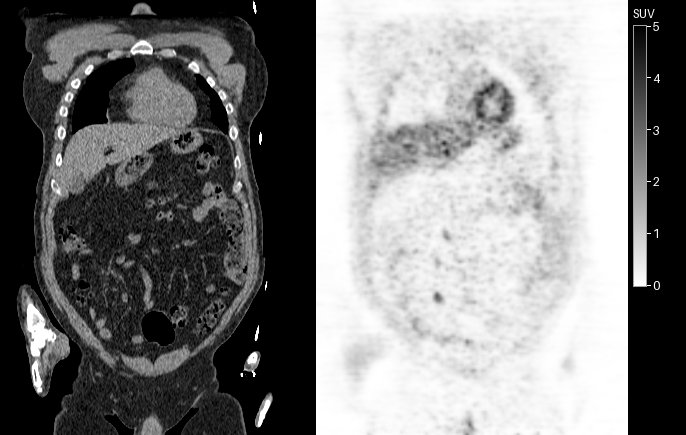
PET/CT with FDG, coronal slice; left: CT; right: PET, darker meaning more uptake.
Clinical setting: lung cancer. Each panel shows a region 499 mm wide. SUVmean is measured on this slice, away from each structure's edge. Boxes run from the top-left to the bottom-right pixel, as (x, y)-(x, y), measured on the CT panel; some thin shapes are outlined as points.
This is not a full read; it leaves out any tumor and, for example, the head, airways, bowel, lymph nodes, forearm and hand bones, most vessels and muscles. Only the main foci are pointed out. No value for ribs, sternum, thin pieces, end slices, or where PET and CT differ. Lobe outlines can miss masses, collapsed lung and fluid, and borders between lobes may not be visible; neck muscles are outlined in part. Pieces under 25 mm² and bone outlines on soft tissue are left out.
The plane lies in the front part of the trunk.
[{"structure": "gallbladder", "location": "(69, 176)-(83, 194)", "uptake": "SUVmean 0.6"}, {"structure": "liver", "location": "(59, 124)-(178, 196)", "uptake": "SUVmean 2.0"}, {"structure": "right middle lobe", "location": "(73, 81)-(116, 130)", "uptake": "SUVmean 0.3"}, {"structure": "left upper lobe", "location": "outline (197, 77) (201, 77) (219, 99) (227, 122) (225, 130) (213, 123) (210, 97) (197, 85)", "uptake": "SUVmean 0.2"}, {"structure": "right upper lobe", "location": "(87, 60)-(133, 85)", "uptake": "SUVmean 0.5"}, {"structure": "stomach", "location": "(115, 152)-(153, 185) and (169, 129)-(201, 153)", "uptake": "SUVmean 1.1"}, {"structure": "myocardium", "location": "(159, 82)-(196, 126)", "uptake": "SUVmean 3.2"}, {"structure": "left ventricle", "location": "(169, 92)-(191, 121)", "uptake": "SUVmean 2.1"}, {"structure": "right ventricle", "location": "(127, 67)-(170, 125)", "uptake": "SUVmean 1.3"}, {"structure": "sternum", "location": "(131, 39)-(151, 53)"}, {"structure": "right ribs", "location": "(85, 66)-(93, 74) and (72, 79)-(79, 89) and (65, 94)-(72, 100) and (60, 107)-(67, 115) and (58, 127)-(64, 138) and (56, 154)-(61, 164) and (51, 180)-(59, 192)"}, {"structure": "left ribs", "location": "(188, 62)-(198, 72) and (206, 79)-(213, 87) and (218, 92)-(224, 100) and (225, 105)-(231, 113) and (230, 127)-(236, 140) and (235, 156)-(239, 166)"}]